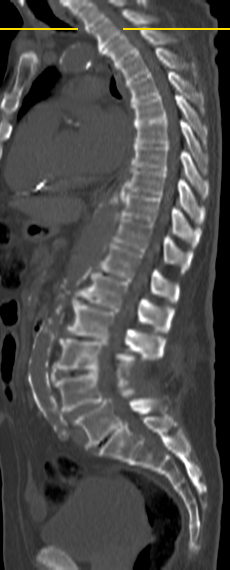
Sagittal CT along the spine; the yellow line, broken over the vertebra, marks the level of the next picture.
The line runs through the body of T2.
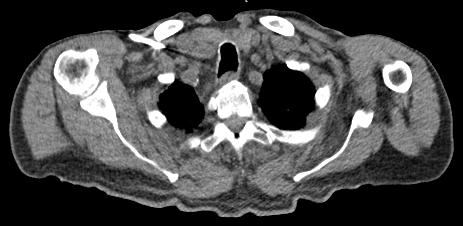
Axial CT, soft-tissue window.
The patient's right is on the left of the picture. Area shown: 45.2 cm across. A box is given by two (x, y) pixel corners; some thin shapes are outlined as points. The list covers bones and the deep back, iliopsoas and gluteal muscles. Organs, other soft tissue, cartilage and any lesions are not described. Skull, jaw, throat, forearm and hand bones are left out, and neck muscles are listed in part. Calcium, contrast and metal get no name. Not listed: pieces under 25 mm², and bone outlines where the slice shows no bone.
[{"structure": "part of T1", "location": "(218, 82)-(245, 91)"}, {"structure": "T2 vertebra", "location": "(217, 89)-(251, 116)"}, {"structure": "part of T3", "location": "(201, 122)-(271, 150)"}, {"structure": "left clavicle", "location": "(260, 16)-(293, 35)"}, {"structure": "right clavicle", "location": "(150, 20)-(183, 46)"}, {"structure": "left humerus", "location": "(383, 61)-(411, 92)"}, {"structure": "right humerus", "location": "(54, 48)-(99, 97)"}, {"structure": "left scapula", "location": "outline (361, 109) (371, 112) (370, 122) (366, 127) (353, 130) (339, 156) (328, 167) (295, 179) (295, 175) (322, 162) (342, 147) (353, 117)"}, {"structure": "right scapula", "location": "outline (101, 82) (106, 84) (125, 141) (142, 157) (175, 173) (174, 180) (137, 156) (106, 118) (82, 107) (81, 100)"}, {"structure": "left deep back muscles", "location": "(244, 142)-(276, 171)"}, {"structure": "right deep back muscles", "location": "(203, 142)-(236, 173)"}, {"structure": "right ribs", "location": "(158, 74)-(173, 83) and (209, 98)-(215, 107) and (149, 111)-(165, 127) and (190, 138)-(200, 145)"}, {"structure": "left ribs", "location": "(287, 60)-(308, 70) and (315, 86)-(328, 107) and (257, 120)-(314, 142)"}]